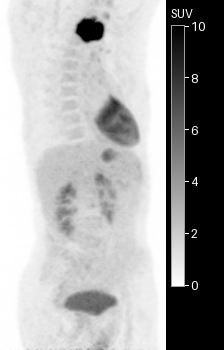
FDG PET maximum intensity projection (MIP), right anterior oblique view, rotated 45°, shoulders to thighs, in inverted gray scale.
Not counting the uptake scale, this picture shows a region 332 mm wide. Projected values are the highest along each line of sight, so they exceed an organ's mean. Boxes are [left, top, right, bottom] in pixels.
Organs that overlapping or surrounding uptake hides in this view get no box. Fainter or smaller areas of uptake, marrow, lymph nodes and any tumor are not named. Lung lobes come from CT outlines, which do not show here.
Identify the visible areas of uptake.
| Structure | Location | Uptake |
|---|---|---|
| heart | [79, 85, 142, 148] | SUV up to 8.3 here |
| liver | [35, 137, 144, 230] | around SUV 2.3 as projected |
| left kidney | [88, 169, 121, 227] | SUV up to 6.0 here |
| right kidney | [47, 173, 84, 242] | SUV up to 6.3 here |
| bladder | [63, 289, 117, 320] | SUV up to 6.3 here |
Increased uptake in the chest, left of the midline covers [72, 16, 106, 44] (peak above the display maximum of SUV 10). There is a focus of increased uptake in the lower neck or upper chest, left of the midline (SUV up to 3.9 here), at [102, 11, 110, 20].